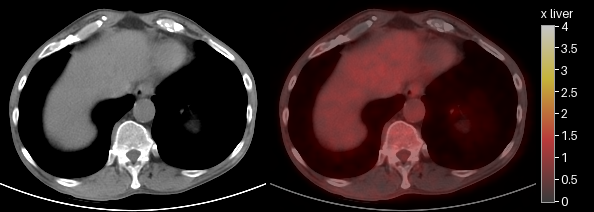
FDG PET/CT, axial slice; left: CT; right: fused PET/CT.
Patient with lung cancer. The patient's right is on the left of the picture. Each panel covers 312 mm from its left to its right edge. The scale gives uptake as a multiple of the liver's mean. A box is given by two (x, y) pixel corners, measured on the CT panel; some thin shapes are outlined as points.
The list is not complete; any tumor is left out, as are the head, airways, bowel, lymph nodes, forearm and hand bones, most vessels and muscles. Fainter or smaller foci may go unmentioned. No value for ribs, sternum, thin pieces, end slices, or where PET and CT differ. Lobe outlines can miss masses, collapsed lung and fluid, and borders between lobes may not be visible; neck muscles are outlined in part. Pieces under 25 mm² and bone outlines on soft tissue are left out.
Level of the lung bases and upper abdomen.
Liver, (56, 32)-(146, 137), here 0.9 times the whole liver's mean. The left lower lobe is at (152, 51)-(246, 169), mean uptake 0.2 times the liver's. Right lower lobe outline (64, 52) (68, 53) (68, 58) (47, 87) (40, 107) (42, 137) (53, 151) (72, 153) (90, 147) (100, 132) (93, 119) (96, 107) (103, 102) (126, 96) (131, 96) (133, 100) (129, 109) (111, 126) (108, 155) (104, 164) (95, 172) (77, 177) (61, 177) (43, 169) (30, 155) (19, 132) (19, 102) (30, 73) (38, 62): mean uptake 0.3 times the liver's. Left upper lobe at (197, 42)-(214, 54). The myocardium is at (162, 44)-(187, 69). Left ventricle: (173, 49)-(179, 56). Right ventricle at (150, 43)-(168, 58). Aorta, (133, 98)-(155, 122), mean uptake 0.8 times the liver's. Inferior vena cava (100, 80)-(125, 96): mean uptake 0.9 times the liver's. Left deep back muscles (140, 166)-(184, 188): mean uptake 0.4 times the liver's. Right deep back muscles, (82, 170)-(130, 197), mean uptake 0.4 times the liver's. Vertebrae (parts of two levels), (113, 121)-(152, 162) and (127, 166)-(140, 188), mean uptake 1.0 times the liver's. The right ribs are at (39, 42)-(60, 57) and (19, 76)-(25, 89) and (13, 108)-(18, 123) and (22, 148)-(34, 165) and (109, 150)-(114, 162) and (56, 179)-(78, 186). Left ribs at (213, 43)-(233, 60) and (243, 75)-(250, 89) and (247, 106)-(251, 121) and (231, 142)-(243, 157) and (152, 144)-(156, 151) and (182, 170)-(205, 176).